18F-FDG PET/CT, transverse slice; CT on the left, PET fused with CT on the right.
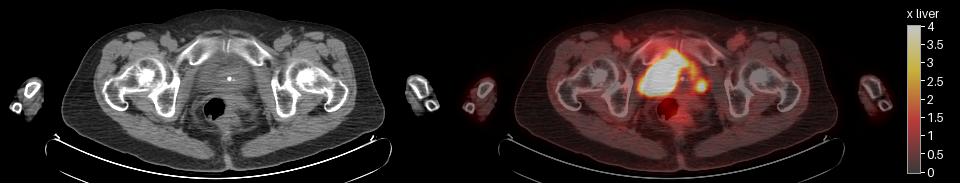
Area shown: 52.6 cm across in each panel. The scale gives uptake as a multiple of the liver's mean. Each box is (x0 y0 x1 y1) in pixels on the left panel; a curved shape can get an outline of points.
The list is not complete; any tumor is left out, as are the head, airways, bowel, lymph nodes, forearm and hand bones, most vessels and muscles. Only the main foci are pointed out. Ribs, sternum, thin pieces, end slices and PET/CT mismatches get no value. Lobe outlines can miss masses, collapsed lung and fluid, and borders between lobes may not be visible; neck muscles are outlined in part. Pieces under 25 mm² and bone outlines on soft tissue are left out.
Pelvic level.
| Structure | Location | Uptake |
|---|---|---|
| bladder | (199 53 250 90) | peak above the display maximum of 4 x liver |
| left femoral artery | (284 35 291 44) | - |
| right femoral artery | (160 36 168 45) | - |
| left femoral vein | (274 38 285 49) | - |
| right femoral vein | (167 40 177 49) | - |
| left gluteus maximus | (243 113 343 157) | about 0.3 x liver |
| right gluteus maximus | outline 111,112 126,113 169,128 202,143 208,147 210,155 198,158 135,137 119,125 | about 0.4 x liver |
| left iliopsoas muscle | (293 41 319 63) | about 0.3 x liver |
| right iliopsoas muscle | (134 41 158 54) | about 0.5 x liver |
| left acetabulum and ischium | (271 76 299 117) | about 0.2 x liver |
| left pubis | (227 39 269 65) | about 0.6 x liver |
| right acetabulum and ischium | (149 65 179 117) | about 0.3 x liver |
| right pubis | (179 38 219 65) | about 1.2 x liver |
| left femur | (285 60 347 111) | about 0.2 x liver |
| right femur | (103 57 165 110) | about 0.2 x liver |
Increased uptake in or close to the bladder lies at (184 49 243 96) and (241 79 254 92); highest among them: peak above the display maximum of 4 x liver.